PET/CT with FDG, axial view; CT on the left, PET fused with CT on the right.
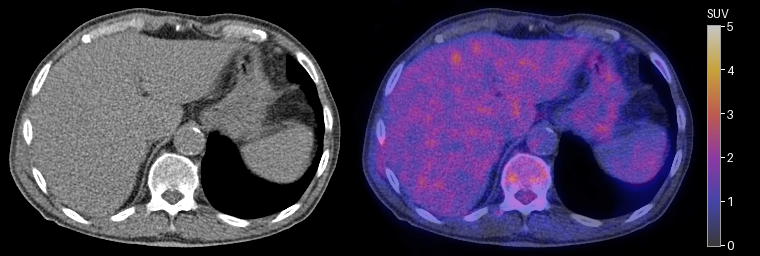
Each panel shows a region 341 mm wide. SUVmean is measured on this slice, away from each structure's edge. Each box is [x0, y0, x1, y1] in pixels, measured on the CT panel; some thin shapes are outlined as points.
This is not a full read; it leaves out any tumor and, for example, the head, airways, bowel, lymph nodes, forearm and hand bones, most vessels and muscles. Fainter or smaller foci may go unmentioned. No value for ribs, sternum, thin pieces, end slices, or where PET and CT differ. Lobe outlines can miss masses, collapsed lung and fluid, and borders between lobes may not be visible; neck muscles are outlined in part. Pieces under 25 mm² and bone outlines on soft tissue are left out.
Level of the lung bases and upper abdomen.
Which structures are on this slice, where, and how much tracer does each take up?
| Structure | Location | Uptake |
|---|---|---|
| liver | [32, 33, 239, 214] | SUVmean 1.7 |
| left lower lobe | outline 308,75 321,106 324,131 318,166 302,194 292,205 259,217 239,217 216,208 209,202 202,183 202,161 211,133 225,139 249,175 266,183 289,186 298,183 311,168 320,146 319,113 310,92 296,80 | SUVmean 0.2, well below the liver |
| left upper lobe | [286, 56, 307, 78] | - |
| spleen | [242, 122, 313, 180] | SUVmean 1.3, below the liver |
| stomach | [202, 49, 269, 138] | SUVmean 1.6, similar to the liver |
| aorta | [174, 126, 205, 154] | SUVmean 1.2, below the liver |
| inferior vena cava | [143, 122, 165, 140] | SUVmean 1.3, below the liver |
| left deep back muscles | [177, 213, 230, 237] | SUVmean 0.8 |
| right deep back muscles | [119, 213, 167, 232] | SUVmean 0.6 |
| vertebra | [148, 153, 198, 214] | SUVmean 2.0 |
| right ribs | [32, 62, 50, 92] and [23, 119, 31, 141] and [32, 167, 45, 191] and [111, 208, 134, 220] and [63, 209, 85, 222] | - |
| left ribs | [297, 53, 316, 80] and [323, 106, 332, 128] and [319, 150, 329, 174] and [273, 204, 299, 222] and [219, 215, 248, 226] | - |